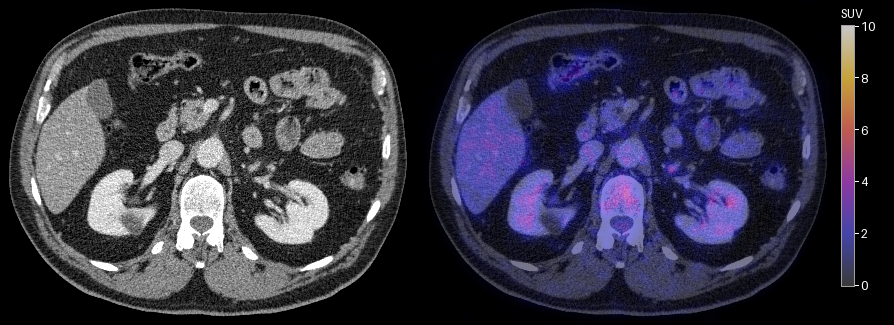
18F-FDG PET/CT, transverse slice; CT on the left, PET fused with CT on the right.
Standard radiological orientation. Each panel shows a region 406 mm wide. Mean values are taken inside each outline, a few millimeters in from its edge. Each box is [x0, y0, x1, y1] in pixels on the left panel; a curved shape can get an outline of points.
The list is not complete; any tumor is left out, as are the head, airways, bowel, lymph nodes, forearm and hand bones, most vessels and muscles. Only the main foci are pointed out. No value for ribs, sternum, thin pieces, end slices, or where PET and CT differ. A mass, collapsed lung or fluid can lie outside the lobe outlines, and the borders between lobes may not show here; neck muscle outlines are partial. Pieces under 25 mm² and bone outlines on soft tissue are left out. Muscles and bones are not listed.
Abdomen.
| Structure | Location | Uptake |
|---|---|---|
| left adrenal gland | [248, 161, 260, 172] | - |
| gallbladder | [87, 79, 113, 118] | SUVmean 0.6 |
| left kidney | [254, 181, 327, 243] | SUVmean 2.4 |
| right kidney | [88, 170, 156, 235] | SUVmean 2.1 |
| liver | [36, 87, 106, 214] | SUVmean 2.2 |
| pancreas | [179, 99, 209, 129] | SUVmean 1.6 |
| aorta | [196, 138, 223, 167] | SUVmean 2.2 |
| inferior vena cava | [159, 141, 183, 161] | SUVmean 2.3 |
Increased uptake in or close to the left kidney lies at [307, 200, 312, 205]; peak SUV 4.6 in this picture.